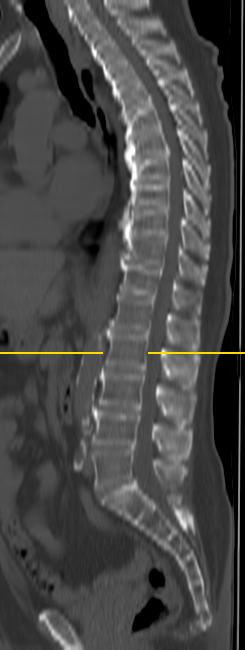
Sagittal CT along the spine; the yellow line, broken over the vertebra, marks the level of the next picture.
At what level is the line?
The line runs through the body of L2.
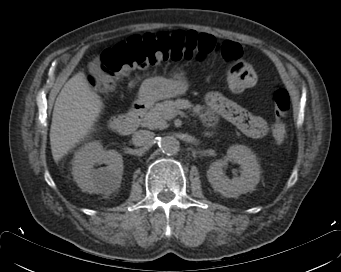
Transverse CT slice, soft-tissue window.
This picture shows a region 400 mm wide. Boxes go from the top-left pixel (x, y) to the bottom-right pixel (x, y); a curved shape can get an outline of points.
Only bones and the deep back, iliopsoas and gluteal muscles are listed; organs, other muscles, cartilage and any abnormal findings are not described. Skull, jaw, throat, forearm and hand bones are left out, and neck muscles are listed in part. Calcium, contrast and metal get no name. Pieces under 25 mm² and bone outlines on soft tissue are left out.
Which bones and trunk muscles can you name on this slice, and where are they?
L2 at outline (162, 159) (179, 163) (184, 177) (185, 194) (206, 207) (180, 207) (174, 203) (168, 207) (167, 217) (161, 205) (151, 210) (144, 206) (128, 209) (145, 198) (148, 168). The left rib 11 is at (289, 171) to (296, 185). Left rib 12 at (247, 207) to (260, 212). The right rib 11 is at (45, 171) to (53, 186). Right rib 12: (82, 209) to (94, 214). The left paraspinal muscles are at (173, 208) to (240, 244). The right paraspinal muscles are at (93, 212) to (163, 244). Left psoas muscle at (190, 168) to (201, 195). Right psoas muscle at (131, 177) to (141, 198).